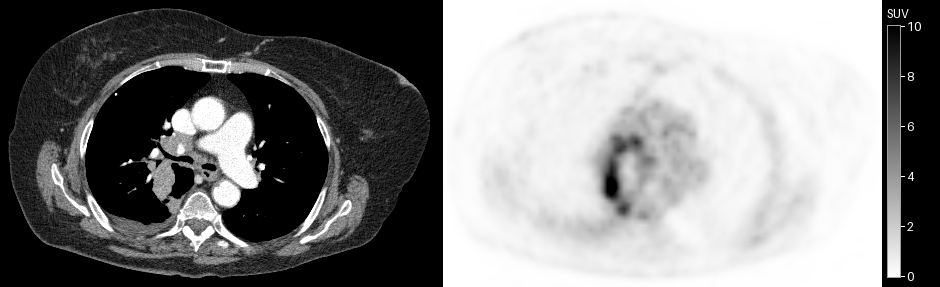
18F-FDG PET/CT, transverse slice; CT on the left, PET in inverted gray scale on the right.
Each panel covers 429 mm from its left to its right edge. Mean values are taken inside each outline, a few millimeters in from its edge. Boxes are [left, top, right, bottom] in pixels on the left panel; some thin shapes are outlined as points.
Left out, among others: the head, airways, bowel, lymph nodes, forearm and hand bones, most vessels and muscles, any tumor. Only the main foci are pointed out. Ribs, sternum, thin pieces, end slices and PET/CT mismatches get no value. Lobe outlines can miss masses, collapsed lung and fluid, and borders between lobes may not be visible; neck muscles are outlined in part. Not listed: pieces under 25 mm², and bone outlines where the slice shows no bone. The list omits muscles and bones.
Thoracic level.
On this slice:
Left lower lobe: [224, 191, 312, 240]; SUVmean about 0.5
Right lower lobe: [184, 170, 192, 192]
Left upper lobe: [228, 74, 326, 205]; SUVmean about 0.5
Right upper lobe: [87, 66, 209, 223] and [170, 164, 189, 197]; SUVmean about 0.6
Aorta: [194, 98, 224, 129] and [213, 180, 240, 206]; SUVmean about 2.6
Pulmonary artery: [198, 115, 255, 186]; SUVmean about 2.8
An area of increased uptake lies in the chest, right of the midline, next to the right upper lobe and the spine, covering [157, 132, 212, 216]; peak over SUV 10, where the scale ends.